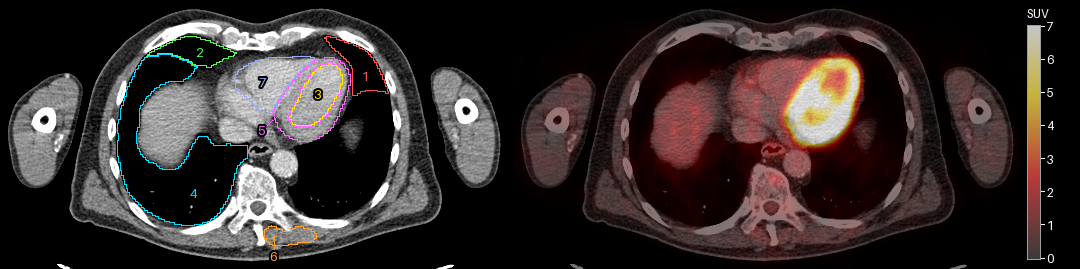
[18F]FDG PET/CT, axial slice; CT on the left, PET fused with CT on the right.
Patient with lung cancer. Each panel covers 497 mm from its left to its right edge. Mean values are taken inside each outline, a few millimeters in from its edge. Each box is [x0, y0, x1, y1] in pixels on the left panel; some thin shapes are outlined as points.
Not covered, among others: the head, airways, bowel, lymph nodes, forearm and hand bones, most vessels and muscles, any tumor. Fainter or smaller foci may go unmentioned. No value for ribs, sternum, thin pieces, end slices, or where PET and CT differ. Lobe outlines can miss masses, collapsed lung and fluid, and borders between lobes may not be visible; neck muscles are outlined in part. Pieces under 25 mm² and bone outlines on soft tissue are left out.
Level of the lung bases and upper abdomen.
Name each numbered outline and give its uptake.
1: left upper lobe, SUVmean about 0.2
2: right middle lobe, SUVmean about 0.2
3: left ventricle, SUVmean about 4.9
4: right lower lobe, SUVmean about 0.4
5: myocardium, over SUV 7, where the scale ends
6: left deep back muscles, SUVmean about 0.7
7: right ventricle, SUVmean about 1.4
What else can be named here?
Liver: [141, 86, 203, 159]; SUVmean about 1.4
Left lower lobe: [289, 91, 393, 218]; SUVmean about 0.4
Right atrium: [220, 88, 262, 124]; SUVmean about 1.1
Aorta: [271, 149, 297, 178]; SUVmean about 1.2
Inferior vena cava: [220, 119, 253, 142]; SUVmean about 1.1
Right deep back muscles: [208, 226, 254, 247]; SUVmean about 0.6
Left humerus: [455, 98, 477, 123]; SUVmean about 0.3
Right humerus: [32, 107, 55, 132]; SUVmean about 0.6
Sternum: [239, 41, 263, 49]
Vertebrae (parts of two levels): [229, 165, 291, 233] and [254, 223, 263, 244]; SUVmean about 1.0
Right ribs: [144, 29, 173, 51] and [117, 82, 125, 104] and [109, 119, 116, 139] and [111, 159, 119, 178] and outline 233,198 237,208 222,224 207,232 183,232 219,217 and [129, 203, 156, 227]
Left ribs: [344, 32, 373, 51] and [386, 74, 394, 93] and [392, 111, 399, 128] and [391, 145, 397, 164] and [371, 183, 387, 207] and [280, 199, 291, 211] and [298, 214, 347, 227]